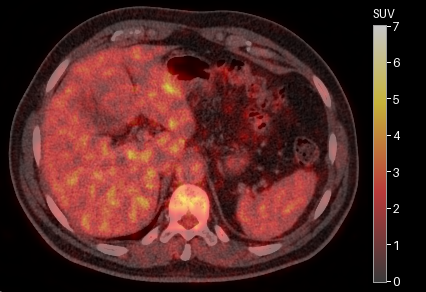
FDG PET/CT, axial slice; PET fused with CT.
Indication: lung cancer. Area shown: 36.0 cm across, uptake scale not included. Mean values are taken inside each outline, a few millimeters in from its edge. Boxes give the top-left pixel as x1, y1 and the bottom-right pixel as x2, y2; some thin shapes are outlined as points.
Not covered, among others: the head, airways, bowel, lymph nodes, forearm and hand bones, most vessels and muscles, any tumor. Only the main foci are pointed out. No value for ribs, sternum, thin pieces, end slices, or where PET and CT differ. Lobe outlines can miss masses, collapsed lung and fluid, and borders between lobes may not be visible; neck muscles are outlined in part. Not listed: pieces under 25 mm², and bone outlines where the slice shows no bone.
Abdomen.
Gallbladder: x1=78 y1=94 x2=115 y2=130. Liver, x1=41 y1=45 x2=194 y2=236, SUVmean 2.4. Right lower lobe at x1=130 y1=223 x2=152 y2=238. The spleen is at x1=236 y1=171 x2=316 y2=239, SUVmean 2.2. Stomach, x1=163 y1=51 x2=214 y2=93 and x1=226 y1=149 x2=248 y2=173, SUVmean 1.1; within 1 cm of its outline or inside it: peak SUV 5.2 in this picture. Aorta x1=176 y1=157 x2=205 y2=182: SUVmean 2.2. Inferior vena cava, x1=152 y1=152 x2=171 y2=171, SUVmean 1.8. The portal and splenic vein is at x1=113 y1=129 x2=149 y2=156. Left deep back muscles, x1=192 y1=240 x2=245 y2=264, SUVmean 1.1. Right deep back muscles x1=132 y1=239 x2=182 y2=262: SUVmean 1.2. Vertebrae (parts of two levels) x1=160 y1=185 x2=215 y2=244 and x1=181 y1=245 x2=189 y2=259: SUVmean 2.5 outside the focus. Right ribs: x1=47 y1=60 x2=68 y2=90 and x1=33 y1=126 x2=38 y2=162 and x1=46 y1=195 x2=69 y2=228 and x1=141 y1=228 x2=158 y2=244 and x1=96 y1=243 x2=125 y2=254. The left ribs are at x1=313 y1=75 x2=329 y2=105 and x1=330 y1=134 x2=336 y2=161 and x1=315 y1=189 x2=329 y2=217 and x1=214 y1=225 x2=228 y2=241 and x1=250 y1=243 x2=282 y2=254.
Focal uptake in the spine, at x1=179 y1=193 x2=199 y2=206: peak SUV 4.7 in this picture.